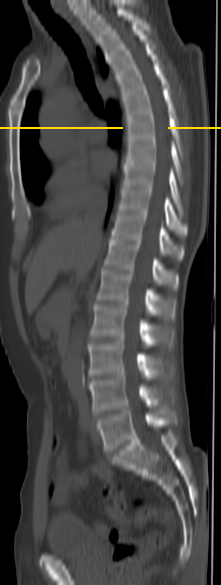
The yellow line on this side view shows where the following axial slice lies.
The slice is at T7.
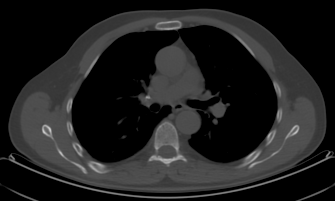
CT, axial slice, bone window.
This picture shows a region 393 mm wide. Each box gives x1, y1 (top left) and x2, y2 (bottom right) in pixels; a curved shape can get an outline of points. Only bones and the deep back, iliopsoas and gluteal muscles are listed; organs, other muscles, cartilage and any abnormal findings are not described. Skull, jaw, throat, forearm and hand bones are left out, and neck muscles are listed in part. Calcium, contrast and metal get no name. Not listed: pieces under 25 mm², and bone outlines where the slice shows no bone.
[{"structure": "T7 vertebra", "location": "x1=154 y1=122 x2=178 y2=150 and x1=148 y1=154 x2=186 y2=164"}, {"structure": "left 3rd rib", "location": "x1=234 y1=34 x2=254 y2=55"}, {"structure": "left 4th rib", "location": "x1=273 y1=82 x2=280 y2=96"}, {"structure": "left 5th rib", "location": "x1=277 y1=109 x2=281 y2=122"}, {"structure": "left 6th rib", "location": "x1=266 y1=130 x2=275 y2=144"}, {"structure": "left 7th rib", "location": "x1=237 y1=150 x2=260 y2=167"}, {"structure": "right 3rd rib", "location": "x1=85 y1=56 x2=98 y2=76"}, {"structure": "right 4th rib", "location": "x1=67 y1=99 x2=71 y2=112"}, {"structure": "right 5th rib", "location": "x1=67 y1=122 x2=72 y2=135"}, {"structure": "right 6th rib", "location": "x1=72 y1=143 x2=82 y2=156"}, {"structure": "right 7th rib", "location": "x1=88 y1=162 x2=111 y2=173"}, {"structure": "sternum", "location": "x1=155 y1=20 x2=181 y2=29"}, {"structure": "left scapula", "location": "x1=249 y1=125 x2=298 y2=167"}, {"structure": "right scapula", "location": "outline 44,124 50,127 52,136 61,152 68,159 85,168 85,175 78,166 59,153 54,142 43,133 42,126"}, {"structure": "left deep back muscles", "location": "x1=171 y1=163 x2=200 y2=178"}, {"structure": "right deep back muscles", "location": "x1=132 y1=162 x2=163 y2=178"}]